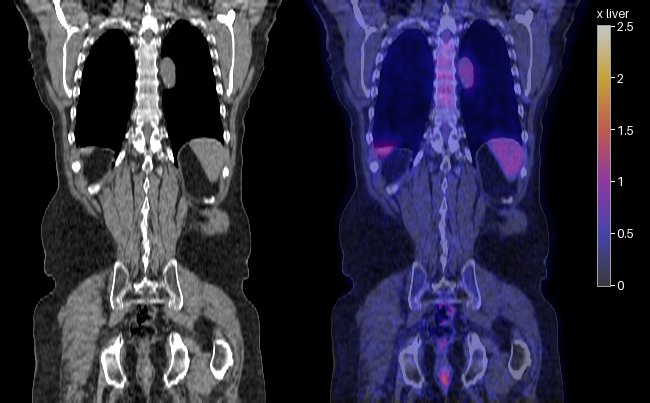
PET/CT with FDG, coronal view; left: CT; right: fused PET/CT.
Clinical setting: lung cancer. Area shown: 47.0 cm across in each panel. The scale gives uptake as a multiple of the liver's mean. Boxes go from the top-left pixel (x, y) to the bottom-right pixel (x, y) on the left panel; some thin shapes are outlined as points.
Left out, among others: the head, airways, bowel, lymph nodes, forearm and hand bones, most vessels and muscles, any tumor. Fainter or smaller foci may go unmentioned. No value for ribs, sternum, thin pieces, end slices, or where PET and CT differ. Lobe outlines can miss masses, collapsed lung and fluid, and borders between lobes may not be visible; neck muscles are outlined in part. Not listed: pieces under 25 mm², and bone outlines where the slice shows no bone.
The plane lies in the back part of the trunk.
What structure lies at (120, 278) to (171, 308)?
Sacrum, mean uptake 0.4 times the liver's.
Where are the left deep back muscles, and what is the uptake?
At (149, 166) to (183, 277) and (152, 0) to (169, 21); mean uptake 0.3 times the liver's.
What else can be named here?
Left ribs: (193, 19) to (205, 27) and (165, 22) to (172, 27) and (207, 34) to (215, 43) and (157, 37) to (160, 46) and (211, 50) to (217, 58) and (214, 66) to (219, 77) and (216, 84) to (221, 93) and (220, 106) to (224, 118) and (161, 128) to (166, 136) and (224, 131) to (229, 143) and (167, 150) to (172, 161) and (223, 166) to (227, 177) and (206, 197) to (213, 202)
Right lower lobe: (75, 50) to (134, 152); mean uptake 0.3 times the liver's
Right upper lobe: (89, 28) to (131, 55); mean uptake 0.3 times the liver's
Left gluteus maximus: (207, 284) to (240, 349); mean uptake 0.3 times the liver's
Left scapula: outline (229, 9) (233, 9) (233, 11) (234, 12) (234, 21) (232, 22) (232, 36) (233, 37) (233, 65) (232, 66) (232, 90) (231, 91) (231, 93) (229, 94) (229, 96) (228, 96) (227, 91) (228, 90) (228, 87) (229, 86) (229, 75) (230, 74) (230, 69) (232, 65) (232, 59) (233, 58) (233, 47) (232, 46) (232, 37) (230, 33) (229, 28) (227, 27) (227, 25) (226, 24) (221, 24) (221, 22) (219, 21) (219, 19) (217, 18) (217, 16) (226, 16) (227, 15) (227, 12) (229, 11); mean uptake 0.3 times the liver's
Left ilium: (164, 259) to (183, 308); mean uptake 0.5 times the liver's
Right ilium: (110, 262) to (127, 308); mean uptake 0.4 times the liver's
Right hip bone: (101, 337) to (126, 386); mean uptake 0.3 times the liver's
Aorta: (159, 56) to (175, 90); mean uptake 0.8 times the liver's
Left hip bone: (164, 334) to (188, 386); mean uptake 0.3 times the liver's
Right deep back muscles: (102, 159) to (142, 280) and (126, 0) to (142, 21); mean uptake 0.3 times the liver's
Spleen: (189, 137) to (228, 180); mean uptake 0.8 times the liver's
Right gluteus maximus: (59, 275) to (103, 402); mean uptake 0.3 times the liver's
Left upper lobe: (163, 19) to (213, 74); mean uptake 0.3 times the liver's
Vertebrae (parts of 16 levels): (145, 3) to (150, 15) and (142, 16) to (156, 24) and (127, 22) to (145, 33) and (151, 25) to (163, 33) and (137, 37) to (156, 55) and (137, 56) to (156, 71) and (137, 72) to (157, 83) and (137, 84) to (157, 96) and (136, 100) to (158, 111) and (137, 112) to (158, 127) and (132, 128) to (144, 152) and (151, 128) to (161, 152) and (157, 153) to (166, 158) and (142, 156) to (152, 171) and (158, 169) to (161, 174) and (144, 178) to (148, 193) and (142, 197) to (148, 211) and (140, 212) to (146, 230) and (142, 231) to (148, 246) and (143, 247) to (148, 261); mean uptake 0.7 times the liver's
Left femur: (211, 341) to (232, 380); mean uptake 0.1 times the liver's
Right scapula: outline (53, 0) (60, 0) (59, 5) (67, 25) (73, 25) (74, 28) (82, 28) (83, 25) (87, 25) (83, 33) (72, 33) (68, 37) (65, 47) (65, 80) (68, 90) (71, 91) (71, 96) (67, 96) (63, 80) (64, 44) (67, 40) (67, 31) (60, 24)
Liver: (82, 147) to (93, 152)
Left gluteus medius: (181, 266) to (199, 315) and (215, 325) to (224, 336)
Right ribs: (99, 19) to (127, 27) and (83, 37) to (93, 46) and (131, 37) to (138, 43) and (78, 53) to (84, 65) and (75, 72) to (80, 80) and (73, 87) to (78, 99) and (71, 109) to (74, 118) and (133, 112) to (134, 118) and (126, 128) to (133, 136) and (68, 134) to (74, 143) and (116, 150) to (123, 165) and (72, 162) to (78, 171) and (88, 187) to (98, 193)
Left lower lobe: (162, 47) to (222, 155); mean uptake 0.3 times the liver's